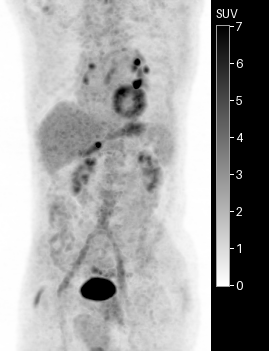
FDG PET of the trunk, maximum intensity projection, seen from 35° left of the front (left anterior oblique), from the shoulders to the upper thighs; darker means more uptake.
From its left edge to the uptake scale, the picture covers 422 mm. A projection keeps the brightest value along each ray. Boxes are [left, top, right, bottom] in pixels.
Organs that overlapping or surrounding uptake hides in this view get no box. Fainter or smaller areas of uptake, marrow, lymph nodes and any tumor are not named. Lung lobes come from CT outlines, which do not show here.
The heart is at [73, 76, 148, 126], peak over SUV 7, where the scale ends. Liver [34, 102, 114, 179]: projected value about SUV 2.9. Spleen [130, 121, 173, 171]: projected value about SUV 2.2. The stomach is at [69, 120, 147, 165], peak SUV 5.7 in this picture. The left kidney is at [130, 143, 164, 194], peak SUV 5.5 in this picture. Right kidney, [66, 149, 97, 195], peak SUV 6.1 in this picture. The urinary bladder is at [77, 274, 118, 302], peak over SUV 7, where the scale ends.
Focal uptake in the chest, left of the midline, at [131, 67, 145, 89]: peak over SUV 7, where the scale ends. Focal uptake in the chest, left of the midline, at [130, 57, 141, 72]: peak over SUV 7, where the scale ends. Focal uptake in the chest, right of the midline, at [87, 62, 96, 69]: peak SUV 5.9 in this picture. Focal uptake in the left lung field, in or next to the left lower lobe, at [142, 65, 149, 74]: peak SUV 5.9 in this picture. A focus of increased uptake lies in the right lung field, in or next to the right middle lobe, at [81, 74, 89, 85]; peak SUV 5.2 in this picture. There is a focus of increased uptake in the chest, near the midline (peak SUV 4.4 in this picture), at [104, 67, 116, 80].
Further areas of uptake project over the abdomen or pelvis at [95, 140, 102, 148] and [92, 266, 97, 273]; brightest of these: peak over SUV 7, where the scale ends.